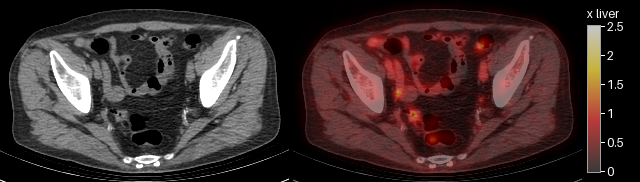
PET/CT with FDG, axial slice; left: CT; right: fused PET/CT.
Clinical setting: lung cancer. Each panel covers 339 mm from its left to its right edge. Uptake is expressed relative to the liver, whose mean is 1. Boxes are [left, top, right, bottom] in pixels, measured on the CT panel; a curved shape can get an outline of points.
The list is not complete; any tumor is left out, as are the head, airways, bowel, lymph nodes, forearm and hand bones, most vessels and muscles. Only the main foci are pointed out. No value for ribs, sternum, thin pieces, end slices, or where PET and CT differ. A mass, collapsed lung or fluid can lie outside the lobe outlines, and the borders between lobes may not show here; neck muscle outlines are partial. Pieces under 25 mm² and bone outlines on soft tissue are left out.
Pelvic level.
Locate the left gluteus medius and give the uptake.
Outline 254,45 260,48 263,56 263,77 256,97 219,114 220,107 246,72; mean uptake 0.3 times the liver's.
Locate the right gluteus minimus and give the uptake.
Outline 37,53 44,57 51,77 71,108 55,97 38,74 34,61; mean uptake 0.3 times the liver's.
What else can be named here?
Left iliopsoas: [194, 30, 235, 72]; mean uptake 0.3 times the liver's
Right ilium: [49, 51, 89, 112]; mean uptake 0.5 times the liver's
Right gluteus maximus: outline 29,109 44,113 62,125 98,140 119,163 108,163 81,152 43,142 32,131 28,118; mean uptake 0.3 times the liver's
Right external iliac vein: [94, 68, 101, 79]
Left ilium: [200, 37, 238, 106]; mean uptake 0.4 times the liver's
Right gluteus medius: [20, 59, 53, 110]; mean uptake 0.3 times the liver's
Left gluteus minimus: outline 244,42 253,44 245,67 229,92 222,97 224,87 235,68 239,47; mean uptake 0.2 times the liver's
Left external iliac artery: [187, 62, 192, 69]
Left gluteus maximus: outline 254,99 259,102 258,125 250,134 193,160 183,161 180,158 195,141; mean uptake 0.3 times the liver's
Left external iliac vein: [186, 70, 193, 81]
Right iliopsoas: outline 48,41 61,44 84,60 91,69 90,75 85,77 76,72 55,51 45,46; mean uptake 0.3 times the liver's
Sacrum: [124, 153, 159, 167] and [164, 153, 173, 158]
Right external iliac artery: [92, 61, 98, 68]